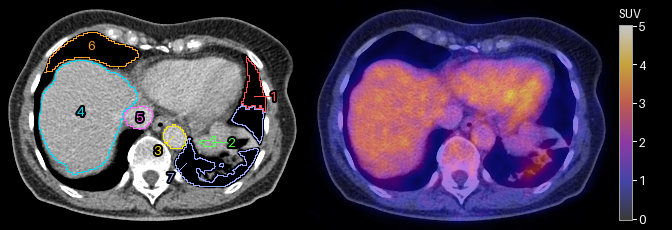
PET/CT with FDG, axial view; left: CT; right: fused PET/CT.
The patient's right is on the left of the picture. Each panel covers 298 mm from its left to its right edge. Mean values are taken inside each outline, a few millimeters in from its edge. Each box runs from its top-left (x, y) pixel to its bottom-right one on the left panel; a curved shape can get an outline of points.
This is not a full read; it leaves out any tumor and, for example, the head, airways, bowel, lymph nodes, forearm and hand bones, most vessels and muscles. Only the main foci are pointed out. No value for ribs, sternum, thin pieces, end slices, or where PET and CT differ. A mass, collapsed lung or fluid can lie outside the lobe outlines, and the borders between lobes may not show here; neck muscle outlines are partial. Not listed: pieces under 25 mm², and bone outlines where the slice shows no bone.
Level of the lung bases and upper abdomen.
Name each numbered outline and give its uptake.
1: left upper lobe
2: spleen
3: aorta, SUVmean 2.2, below the liver
4: liver, SUVmean 2.9
5: inferior vena cava, SUVmean 2.2, below the liver
6: right middle lobe, SUVmean 0.6, well below the liver
7: left lower lobe, SUVmean 1.0, well below the liver
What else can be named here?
Right lower lobe: outline (47, 72) (52, 72) (52, 75) (41, 89) (35, 126) (49, 165) (64, 177) (86, 177) (105, 169) (115, 154) (119, 135) (126, 130) (138, 130) (126, 152) (126, 169) (111, 188) (92, 191) (73, 188) (61, 182) (42, 157) (35, 137) (35, 92) (42, 75)
Myocardium: (187, 61) to (243, 115); SUVmean 3.5, above the liver
Left ventricle: (218, 70) to (234, 91)
Right ventricle: (146, 56) to (225, 103); SUVmean 2.7, similar to the liver
Left deep back muscles: (158, 190) to (214, 209); SUVmean 1.1
Right deep back muscles: (95, 192) to (146, 209); SUVmean 1.1
Vertebrae (parts of two levels): (127, 136) to (169, 185) and (136, 184) to (168, 202); SUVmean 2.3
Right ribs: (46, 40) to (65, 55) and (32, 75) to (38, 92) and (30, 113) to (34, 128) and (36, 150) to (46, 169) and (119, 172) to (129, 185) and (62, 187) to (82, 197)
Left ribs: (249, 52) to (262, 68) and (263, 83) to (269, 99) and (264, 118) to (268, 132) and (253, 152) to (263, 169) and (173, 170) to (180, 180) and (224, 183) to (240, 192)